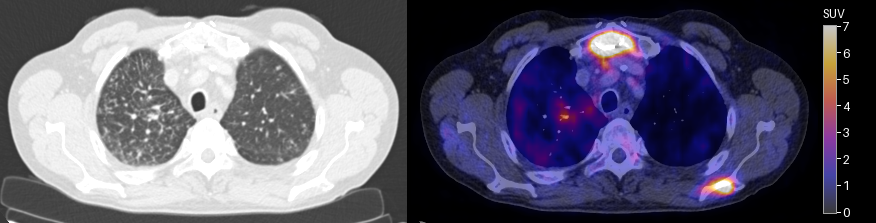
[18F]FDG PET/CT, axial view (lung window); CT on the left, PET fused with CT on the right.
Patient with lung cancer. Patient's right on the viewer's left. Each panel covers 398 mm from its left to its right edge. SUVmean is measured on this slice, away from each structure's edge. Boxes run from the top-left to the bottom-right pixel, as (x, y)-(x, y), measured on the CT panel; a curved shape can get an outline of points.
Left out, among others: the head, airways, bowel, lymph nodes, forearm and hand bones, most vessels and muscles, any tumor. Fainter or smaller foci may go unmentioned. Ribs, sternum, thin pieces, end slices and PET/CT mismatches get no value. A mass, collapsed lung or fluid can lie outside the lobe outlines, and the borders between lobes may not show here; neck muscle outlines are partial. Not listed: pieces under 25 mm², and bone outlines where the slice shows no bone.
Thoracic level.
Left lower lobe: (237, 149)-(289, 165). Left upper lobe, (221, 48)-(315, 159), SUVmean about 0.7. Right upper lobe (96, 48)-(195, 167): SUVmean about 1.2. Left deep back muscles (213, 171)-(246, 193): SUVmean about 0.6. The right deep back muscles are at (168, 173)-(204, 195), SUVmean about 0.7. The left scapula is at outline (350, 121) (362, 121) (363, 126) (349, 133) (346, 150) (327, 169) (325, 178) (332, 186) (324, 189) (320, 184) (313, 185) (289, 199) (294, 186) (317, 177) (343, 150) (346, 144) (345, 127). Right scapula outline (47, 122) (63, 124) (66, 150) (90, 176) (106, 183) (119, 183) (124, 194) (103, 186) (87, 191) (79, 189) (77, 184) (83, 179) (83, 171) (65, 153) (61, 135) (57, 131) (47, 131): SUVmean about 0.9. Sternum: (167, 22)-(231, 55). Vertebrae (parts of two levels) (194, 119)-(221, 132) and (172, 130)-(236, 176): SUVmean about 1.7. Right ribs: (96, 48)-(126, 91) and (91, 131)-(107, 164) and (176, 141)-(188, 159) and (116, 171)-(153, 184). The left ribs are at (270, 42)-(306, 84) and (242, 43)-(249, 55) and (316, 108)-(323, 138) and (226, 139)-(235, 154) and (293, 151)-(317, 175).
Focal uptake at the edge of the sternum, at (176, 31)-(224, 71): peak over SUV 7, where the scale ends. Focal uptake at the edge of the left scapula, at (288, 176)-(323, 195): peak over SUV 7, where the scale ends. A focus of increased uptake lies in the right lung field, in or next to the right upper lobe, at (146, 102)-(165, 123); peak SUV 4.6 in this picture. Focal uptake in the right lung field, in or next to the right upper lobe, at (173, 105)-(182, 114): peak SUV 3.5 in this picture.